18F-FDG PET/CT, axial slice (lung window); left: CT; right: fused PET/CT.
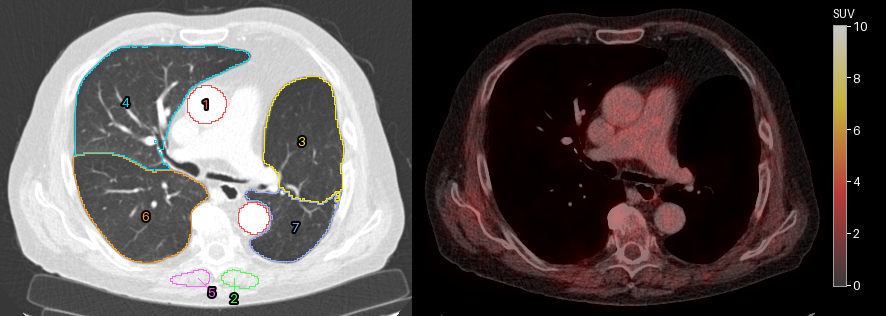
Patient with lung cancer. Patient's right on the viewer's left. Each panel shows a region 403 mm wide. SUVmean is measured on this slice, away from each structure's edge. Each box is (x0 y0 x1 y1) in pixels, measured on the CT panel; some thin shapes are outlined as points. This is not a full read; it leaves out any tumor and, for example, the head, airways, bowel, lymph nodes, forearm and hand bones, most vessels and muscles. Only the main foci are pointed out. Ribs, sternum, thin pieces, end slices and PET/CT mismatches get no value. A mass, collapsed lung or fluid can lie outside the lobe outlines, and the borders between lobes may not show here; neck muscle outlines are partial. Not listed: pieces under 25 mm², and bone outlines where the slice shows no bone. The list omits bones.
The slice passes through the chest.
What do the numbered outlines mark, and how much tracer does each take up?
1: aorta, mean SUV 1.6
2: left paraspinal muscles, mean SUV 1.0
3: upper lobe of the left lung, mean SUV 0.1
4: upper lobe of the right lung, mean SUV 0.3
5: right paraspinal muscles, mean SUV 0.9
6: lower lobe of the right lung, mean SUV 0.3
7: lower lobe of the left lung, mean SUV 0.2
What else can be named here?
Pulmonary artery: (175 88 272 180); mean SUV 1.8